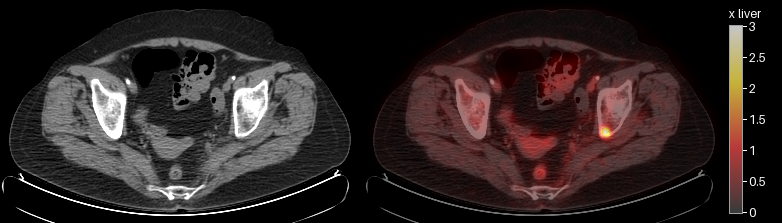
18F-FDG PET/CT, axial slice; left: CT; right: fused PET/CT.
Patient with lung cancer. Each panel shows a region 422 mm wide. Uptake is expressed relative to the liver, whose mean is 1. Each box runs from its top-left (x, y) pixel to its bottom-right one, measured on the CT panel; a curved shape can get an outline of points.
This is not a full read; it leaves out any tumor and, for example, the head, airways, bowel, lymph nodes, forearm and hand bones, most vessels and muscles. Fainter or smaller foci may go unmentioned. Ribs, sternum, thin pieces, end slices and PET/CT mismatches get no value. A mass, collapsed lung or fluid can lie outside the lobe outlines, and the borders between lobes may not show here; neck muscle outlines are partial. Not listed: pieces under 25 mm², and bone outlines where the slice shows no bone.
The slice passes through the pelvis.
[{"structure": "left external iliac or femoral artery", "location": "(230, 76) to (234, 80)"}, {"structure": "right external iliac or femoral artery", "location": "(124, 73) to (131, 84)"}, {"structure": "left external iliac vein", "location": "(223, 79) to (231, 92)"}, {"structure": "right external iliac vein", "location": "(129, 83) to (136, 93)"}, {"structure": "left gluteus maximus", "location": "outline (296, 134) (302, 134) (302, 140) (291, 156) (248, 171) (223, 185) (212, 185) (216, 174) (231, 163) (257, 148)", "uptake": "mean uptake 0.2 times the liver's"}, {"structure": "right gluteus maximus", "location": "outline (54, 134) (79, 140) (130, 165) (140, 176) (146, 190) (139, 191) (116, 176) (71, 160) (53, 144) (51, 138)", "uptake": "mean uptake 0.3 times the liver's"}, {"structure": "left gluteus medius", "location": "(258, 84) to (312, 141)", "uptake": "mean uptake 0.3 times the liver's"}, {"structure": "right gluteus medius", "location": "(44, 89) to (83, 135)", "uptake": "mean uptake 0.3 times the liver's"}, {"structure": "left gluteus minimus", "location": "outline (278, 80) (285, 83) (280, 105) (268, 126) (256, 133)", "uptake": "mean uptake 0.3 times the liver's"}, {"structure": "right gluteus minimus", "location": "outline (74, 82) (79, 84) (101, 132) (91, 127) (78, 109) (70, 89)", "uptake": "mean uptake 0.3 times the liver's"}, {"structure": "left iliopsoas", "location": "(235, 64) to (282, 86)", "uptake": "mean uptake 0.3 times the liver's"}, {"structure": "right iliopsoas", "location": "(81, 68) to (123, 92)", "uptake": "mean uptake 0.4 times the liver's"}, {"structure": "left ilium and acetabulum", "location": "(233, 80) to (267, 137)", "uptake": "mean uptake 0.5 times the liver's away from the focus"}, {"structure": "right ilium and acetabulum", "location": "(90, 79) to (125, 138)", "uptake": "mean uptake 0.6 times the liver's"}, {"structure": "coccyx or lowest sacrum", "location": "(148, 185) to (203, 199)"}]
There is a focus of increased uptake in the left ilium (peak uptake 2.9 times the liver's mean), at (238, 129) to (244, 135).